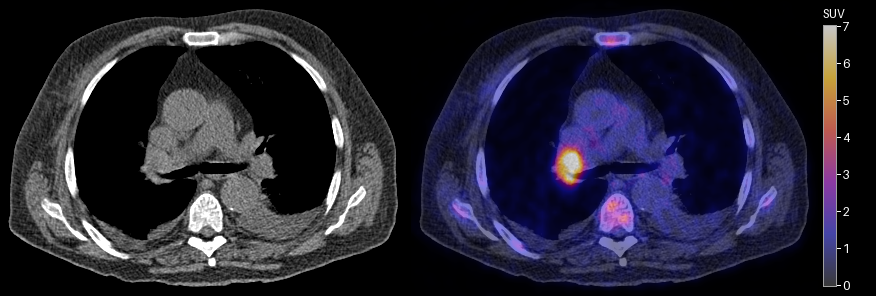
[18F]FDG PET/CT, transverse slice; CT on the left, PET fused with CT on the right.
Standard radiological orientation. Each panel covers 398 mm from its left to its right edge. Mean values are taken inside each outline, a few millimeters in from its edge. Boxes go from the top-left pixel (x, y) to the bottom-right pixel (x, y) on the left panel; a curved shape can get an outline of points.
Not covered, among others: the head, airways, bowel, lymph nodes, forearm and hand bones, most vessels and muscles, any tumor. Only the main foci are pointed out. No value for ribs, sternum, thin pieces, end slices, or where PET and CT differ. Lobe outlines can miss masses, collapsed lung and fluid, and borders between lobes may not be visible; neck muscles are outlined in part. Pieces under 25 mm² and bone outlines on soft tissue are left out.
The slice passes through the chest.
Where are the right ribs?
At (82, 61) to (115, 105) and (65, 152) to (76, 195) and outline (83, 221) (108, 241) (116, 252) (124, 253) (127, 257) (119, 257) (103, 249) (89, 234).
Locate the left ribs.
At (294, 56) to (326, 89) and (333, 119) to (342, 148) and (325, 173) to (339, 214).
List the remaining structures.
Left deep back muscles: (217, 246) to (256, 263); SUVmean 0.5
Left upper lobe: (197, 42) to (335, 171); SUVmean 0.4
Pulmonary artery: outline (216, 101) (224, 104) (229, 112) (235, 140) (254, 155) (270, 159) (272, 171) (269, 174) (250, 171) (226, 157) (216, 146) (172, 168) (160, 168) (166, 158) (193, 140) (208, 109); SUVmean 1.3
Left lower lobe: (262, 167) to (332, 214); SUVmean 0.5
Right deep back muscles: (160, 247) to (204, 266); SUVmean 0.7
Left scapula: outline (360, 188) (364, 189) (364, 196) (358, 203) (348, 209) (342, 222) (337, 227) (327, 232) (339, 220) (351, 196)
Sternum: (184, 32) to (218, 44)
Vertebrae (parts of two levels): (190, 193) to (221, 231) and (188, 236) to (225, 255) and (208, 258) to (215, 265); SUVmean 2.8
Right upper lobe: (74, 47) to (182, 198); SUVmean 0.4
Right scapula: outline (44, 200) (57, 204) (68, 224) (85, 238) (79, 238) (60, 219) (50, 215) (42, 206); SUVmean 1.7
Aorta: (163, 90) to (205, 129) and (220, 173) to (258, 212); SUVmean 1.3
Right lower lobe: (83, 179) to (195, 239); SUVmean 0.6
Focal uptake in the chest, right of the midline, next to the pulmonary artery, at (147, 149) to (170, 184): peak above SUV 7, the top of the scale.